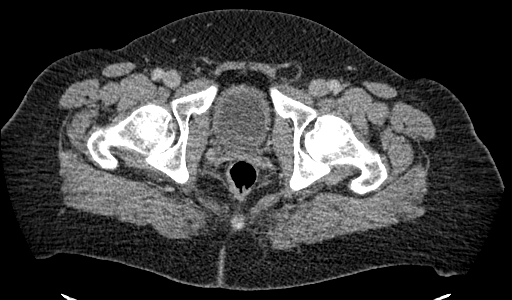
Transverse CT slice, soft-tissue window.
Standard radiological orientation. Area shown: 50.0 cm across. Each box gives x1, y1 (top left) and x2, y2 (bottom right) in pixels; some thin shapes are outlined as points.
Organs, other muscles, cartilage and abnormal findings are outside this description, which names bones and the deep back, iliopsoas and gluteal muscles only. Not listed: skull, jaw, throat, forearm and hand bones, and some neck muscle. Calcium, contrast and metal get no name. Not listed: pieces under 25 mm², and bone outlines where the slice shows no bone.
The slice passes through the pelvis.
| Structure | Location |
|---|---|
| left hip bone around the acetabulum | outline 272,87 317,112 304,127 300,146 327,164 329,171 301,189 290,186 295,171 295,124 276,111 270,94 |
| right hip bone around the acetabulum | outline 210,86 217,89 208,108 189,116 185,144 188,177 183,183 176,182 150,165 147,156 172,146 181,134 172,101 |
| coccyx or lowest sacrum | x1=233 y1=218 x2=241 y2=228 |
| left femur | x1=305 y1=115 x2=386 y2=192 |
| right femur | x1=87 y1=105 x2=174 y2=168 |
| left gluteus maximus | x1=266 y1=181 x2=419 y2=247 |
| right gluteus maximus | x1=64 y1=161 x2=203 y2=237 |
| right gluteus medius | x1=72 y1=133 x2=85 y2=152 |
| left iliopsoas | x1=332 y1=88 x2=374 y2=136 |
| right iliopsoas | x1=120 y1=74 x2=157 y2=98 |